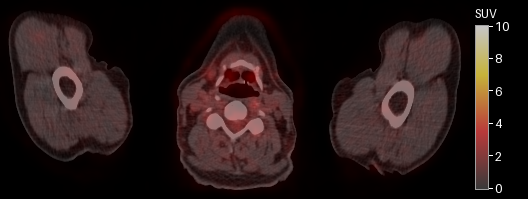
PET/CT with FDG, axial slice; PET fused with CT.
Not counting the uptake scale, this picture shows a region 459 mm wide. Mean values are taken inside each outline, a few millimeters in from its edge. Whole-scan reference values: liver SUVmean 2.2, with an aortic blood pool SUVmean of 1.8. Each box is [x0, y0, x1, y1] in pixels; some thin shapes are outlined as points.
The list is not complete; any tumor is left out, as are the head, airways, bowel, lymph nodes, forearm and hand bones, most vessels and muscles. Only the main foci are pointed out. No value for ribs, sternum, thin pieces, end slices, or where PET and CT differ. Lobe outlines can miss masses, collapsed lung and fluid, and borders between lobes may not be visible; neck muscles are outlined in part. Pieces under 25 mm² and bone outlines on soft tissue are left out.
The slice passes through the middle of the neck.
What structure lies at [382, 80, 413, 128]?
Left humerus, mean SUV 0.8.
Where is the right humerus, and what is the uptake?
At [53, 66, 82, 109]; mean SUV 0.8.
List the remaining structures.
Cervical vertebrae (parts of two levels): [225, 101, 245, 119] and outline 214,114 233,134 256,118 260,119 262,129 257,133 246,129 232,139 221,125 212,128 207,124 208,117; mean SUV 1.1